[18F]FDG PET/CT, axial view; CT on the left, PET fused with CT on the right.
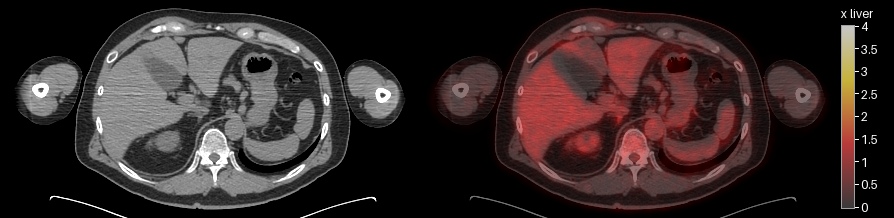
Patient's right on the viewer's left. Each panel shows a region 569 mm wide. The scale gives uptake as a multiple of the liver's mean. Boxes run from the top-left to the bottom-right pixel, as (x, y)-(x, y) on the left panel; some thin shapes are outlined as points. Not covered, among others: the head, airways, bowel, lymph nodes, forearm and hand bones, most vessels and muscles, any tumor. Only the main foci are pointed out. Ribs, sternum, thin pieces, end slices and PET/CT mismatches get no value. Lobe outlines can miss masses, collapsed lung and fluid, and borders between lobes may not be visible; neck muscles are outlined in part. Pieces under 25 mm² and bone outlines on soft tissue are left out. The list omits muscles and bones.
Lower chest and upper abdomen.
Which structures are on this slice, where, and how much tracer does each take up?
Right adrenal: (187, 113)-(204, 122). Gallbladder, (149, 60)-(179, 87), about 0.2 x liver. Right kidney: (157, 132)-(177, 150). Liver, (102, 38)-(241, 158), here 1.0 times the whole liver's mean. The lower lobe of the left lung is at outline (317, 137) (314, 147) (303, 160) (274, 173) (254, 171) (245, 166) (239, 157) (241, 150) (255, 164) (264, 166) (281, 164) (304, 152). The pancreas is at (227, 78)-(236, 85). The spleen is at outline (304, 101) (308, 101) (311, 105) (311, 124) (306, 135) (298, 139) (295, 152) (276, 160) (267, 160) (249, 151) (244, 144) (246, 139) (266, 143) (284, 140) (289, 135) (295, 134) (297, 109), about 0.7 x liver. Stomach with its contents (241, 53)-(277, 128): about 0.6 x liver. Aorta, (225, 120)-(243, 140), about 1.0 x liver. IVC at (191, 106)-(208, 113). Portal or splenic vein at (177, 94)-(193, 102).